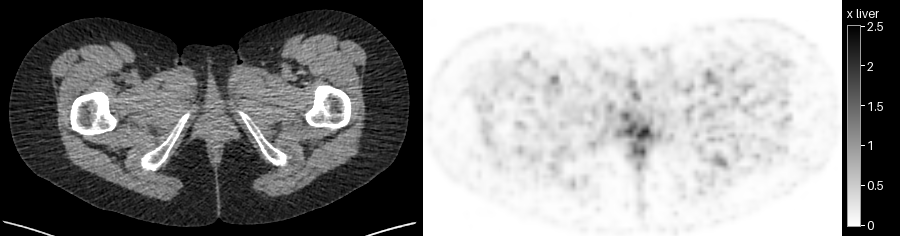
PET/CT with FDG, axial slice; left: CT; right: PET, darker meaning more uptake.
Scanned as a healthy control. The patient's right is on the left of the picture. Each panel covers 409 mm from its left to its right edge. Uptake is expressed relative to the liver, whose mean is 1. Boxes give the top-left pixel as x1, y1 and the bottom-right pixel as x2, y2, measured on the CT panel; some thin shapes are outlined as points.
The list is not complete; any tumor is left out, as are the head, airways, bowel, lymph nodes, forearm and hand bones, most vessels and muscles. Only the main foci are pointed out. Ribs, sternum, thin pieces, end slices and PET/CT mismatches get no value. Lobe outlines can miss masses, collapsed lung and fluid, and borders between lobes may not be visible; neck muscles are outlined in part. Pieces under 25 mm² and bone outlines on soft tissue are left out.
Pelvis.
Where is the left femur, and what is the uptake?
At x1=307 y1=85 x2=350 y2=128; mean uptake 0.3 times the liver's.
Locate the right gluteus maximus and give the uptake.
Outline 68,136 76,137 92,150 105,154 129,173 173,177 179,187 173,195 162,198 129,189 89,172 74,163 66,153; mean uptake 0.2 times the liver's.
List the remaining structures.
Right inferior pubic (ischiopubic) ramus and ischium: outline 185,114 188,114 187,119 167,158 154,170 143,167 143,157 168,139 178,120; mean uptake 0.2 times the liver's
Right femur: x1=70 y1=91 x2=115 y2=135; mean uptake 0.2 times the liver's
Left gluteus maximus: outline 349,131 356,136 356,149 347,160 291,192 265,195 258,190 260,177 298,167 314,151; mean uptake 0.3 times the liver's
Left inferior pubic (ischiopubic) ramus and ischium: outline 238,111 247,114 268,143 284,153 284,164 274,164 266,158 257,140 240,119; mean uptake 0.3 times the liver's